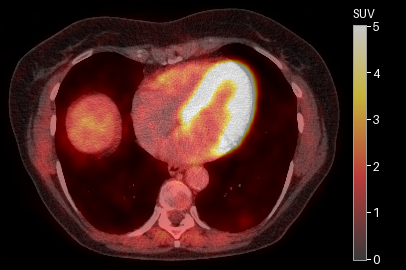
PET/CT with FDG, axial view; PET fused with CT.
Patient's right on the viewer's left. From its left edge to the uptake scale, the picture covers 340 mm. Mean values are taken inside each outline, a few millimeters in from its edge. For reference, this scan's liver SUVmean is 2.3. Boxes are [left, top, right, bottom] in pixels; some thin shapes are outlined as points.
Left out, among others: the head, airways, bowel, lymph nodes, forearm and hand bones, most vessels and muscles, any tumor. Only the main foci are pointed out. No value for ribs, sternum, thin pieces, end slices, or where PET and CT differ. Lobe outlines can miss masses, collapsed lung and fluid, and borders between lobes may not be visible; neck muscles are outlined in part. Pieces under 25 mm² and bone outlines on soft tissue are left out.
Chest.
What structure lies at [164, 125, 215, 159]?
Left atrium, SUVmean about 1.8, below the liver.
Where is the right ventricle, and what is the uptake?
At [154, 59, 220, 113]; SUVmean about 1.9, below the liver.
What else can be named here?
Right middle lobe: [55, 52, 142, 113]; SUVmean about 0.5, well below the liver
Left upper lobe: outline 228,45 248,46 267,57 279,69 291,91 281,91 269,97 251,117 254,108 251,72 223,50 223,46; SUVmean about 0.4, well below the liver
Myocardium: outline 226,61 236,61 248,70 252,81 252,105 241,131 226,146 217,148 216,144 236,122 244,101 243,80 235,69 224,69 205,101 187,111 183,119 180,112 203,81; over SUV 5, where the scale ends
Vertebrae (parts of two levels): outline 172,180 187,186 190,193 177,191 165,202 168,206 165,216 170,224 163,224 158,221 163,208 160,204 160,192 161,188 and [181, 214, 193, 224] and [160, 222, 193, 238]
Aorta: [186, 166, 208, 190]; SUVmean about 1.7, below the liver
Left ventricle: [184, 69, 243, 143]; SUVmean about 3.2, above the liver
Right lower lobe: [55, 108, 168, 233]; SUVmean about 0.5, well below the liver
Right deep back muscles: [135, 229, 171, 247]; SUVmean about 1.6
Right atrium: [132, 86, 176, 150]; SUVmean about 1.2, below the liver
Left ribs: [255, 48, 280, 67] and [292, 83, 300, 96] and [297, 114, 302, 131] and [269, 162, 293, 216] and [191, 207, 209, 228]
Left deep back muscles: [183, 229, 225, 248]; SUVmean about 1.6
Left lower lobe: [195, 92, 297, 231]; SUVmean about 0.6, well below the liver
Right ribs: [72, 51, 91, 64] and [51, 83, 59, 99] and [51, 115, 56, 134] and [57, 162, 76, 210] and [131, 207, 159, 236]
Sternum: [169, 57, 180, 62]